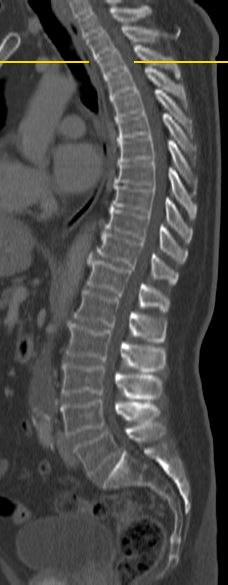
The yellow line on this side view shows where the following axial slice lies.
Level: T3.
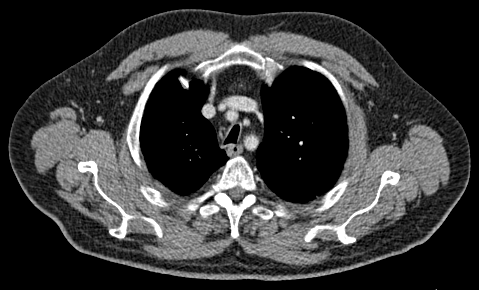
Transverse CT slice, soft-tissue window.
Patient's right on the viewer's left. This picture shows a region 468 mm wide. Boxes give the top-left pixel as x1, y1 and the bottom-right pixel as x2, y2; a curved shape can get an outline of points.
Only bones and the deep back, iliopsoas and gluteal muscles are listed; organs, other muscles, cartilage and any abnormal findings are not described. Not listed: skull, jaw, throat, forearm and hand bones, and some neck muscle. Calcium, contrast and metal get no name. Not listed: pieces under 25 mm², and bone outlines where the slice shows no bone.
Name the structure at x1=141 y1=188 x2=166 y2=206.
Right 3rd rib.
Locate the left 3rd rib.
At x1=318 y1=182 x2=346 y2=210.
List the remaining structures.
Part of T4: x1=253 y1=207 x2=272 y2=218 and x1=200 y1=205 x2=217 y2=215 and x1=216 y1=194 x2=229 y2=199 and x1=244 y1=196 x2=254 y2=199
Right 4th rib: x1=198 y1=184 x2=217 y2=201 and x1=188 y1=204 x2=196 y2=209
Left 2nd rib: x1=306 y1=62 x2=345 y2=102
Right 2nd rib: outline 161,70 140,114 138,164 130,152 127,133 146,86
T3 vertebra: x1=220 y1=157 x2=254 y2=189 and outline 218,199 231,200 231,204 236,207 242,205 244,200 254,199 254,202 240,213 235,227 237,236 232,235 229,213
Left scapula: outline 386,171 398,174 399,179 394,184 386,184 376,203 353,216 346,224 344,231 353,241 344,243 335,231 327,228 306,239 316,225 341,225 354,213 369,206 376,198
Right scapula: outline 86,161 95,163 97,183 102,192 127,214 138,216 127,222 126,232 122,237 110,233 110,230 121,225 122,214 99,192 94,175 78,169 79,163 and x1=140 y1=216 x2=161 y2=235
Sternum: x1=207 y1=45 x2=266 y2=72
Right deep back muscles: x1=195 y1=211 x2=228 y2=239
Left deep back muscles: x1=241 y1=213 x2=275 y2=239